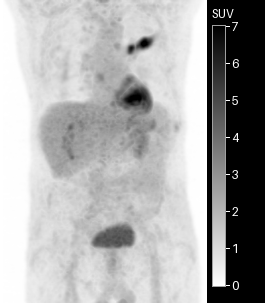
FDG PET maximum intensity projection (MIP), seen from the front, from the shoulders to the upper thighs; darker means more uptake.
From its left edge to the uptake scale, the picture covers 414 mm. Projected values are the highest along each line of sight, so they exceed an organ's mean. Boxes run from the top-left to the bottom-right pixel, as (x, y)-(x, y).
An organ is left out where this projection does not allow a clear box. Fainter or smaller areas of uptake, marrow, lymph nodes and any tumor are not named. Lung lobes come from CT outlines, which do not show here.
Organs that stand out:
Heart: (89, 64)-(154, 117); peak above SUV 7, the top of the scale
Liver: (38, 102)-(141, 180); projected value about SUV 2.5
Left kidney: (121, 109)-(153, 161); peak SUV 3.9 in this picture
Right kidney: (55, 115)-(89, 164); peak SUV 4.4 in this picture
Urinary bladder: (90, 223)-(134, 255); peak SUV 5.0 in this picture
Focal uptake in the left lung field, in or next to the left upper lobe, at (126, 37)-(153, 54): peak above SUV 7, the top of the scale.